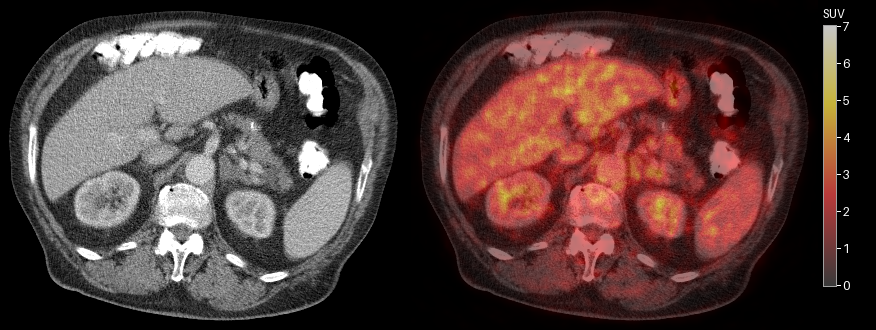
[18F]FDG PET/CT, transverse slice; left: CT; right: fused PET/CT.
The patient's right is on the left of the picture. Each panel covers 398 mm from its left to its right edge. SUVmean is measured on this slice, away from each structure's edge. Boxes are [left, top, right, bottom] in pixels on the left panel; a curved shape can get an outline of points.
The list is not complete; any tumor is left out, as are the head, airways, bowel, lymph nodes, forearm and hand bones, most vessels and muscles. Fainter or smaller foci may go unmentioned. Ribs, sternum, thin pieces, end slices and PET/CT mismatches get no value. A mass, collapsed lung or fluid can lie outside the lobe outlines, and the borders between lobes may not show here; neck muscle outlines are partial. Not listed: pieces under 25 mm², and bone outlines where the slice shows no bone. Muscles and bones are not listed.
Abdomen.
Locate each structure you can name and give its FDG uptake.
Left adrenal gland, [221, 162, 249, 184], SUVmean 2.9. The right adrenal gland is at [141, 163, 147, 167]. Left kidney, [225, 191, 274, 238], SUVmean 3.0. Right kidney, [74, 171, 140, 227], SUVmean 2.8. The liver is at [41, 58, 252, 202], SUVmean 2.9. Pancreas, outline 228,114 241,115 257,125 261,136 269,143 270,151 281,160 292,180 289,188 278,191 262,181 264,169 239,150 242,131 227,121, SUVmean 1.9. The spleen is at [282, 162, 352, 259], SUVmean 2.2. Stomach, [251, 75, 278, 110], SUVmean 2.6. Aorta [185, 154, 214, 184]: SUVmean 2.8. The inferior vena cava is at [142, 143, 177, 164], SUVmean 2.8. Portal and splenic vein, [134, 128, 158, 141] and [241, 159, 263, 173] and [155, 95, 163, 107], SUVmean 2.1.
On PET there is increased uptake at [245, 199, 253, 217], in or next to the left kidney (peak SUV 5.1 in this picture). Increased uptake in or close to the right kidney lies at [89, 189, 100, 203]; peak SUV 4.8 in this picture.